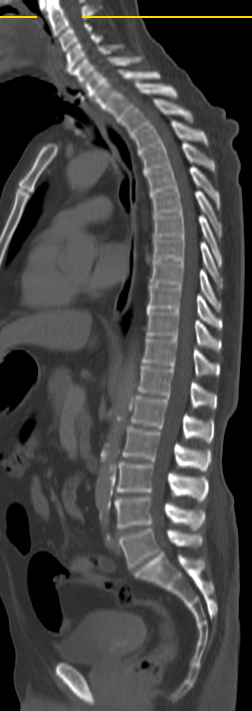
The yellow line on this side view shows where the following axial slice lies.
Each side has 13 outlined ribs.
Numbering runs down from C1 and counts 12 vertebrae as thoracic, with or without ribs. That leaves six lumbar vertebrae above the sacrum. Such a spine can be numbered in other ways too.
The line runs through the body of C2.
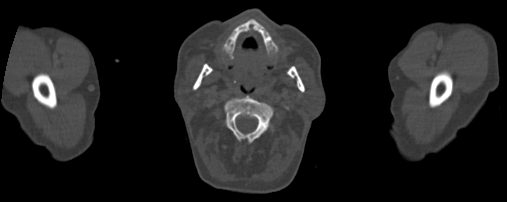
CT, axial slice, bone window.
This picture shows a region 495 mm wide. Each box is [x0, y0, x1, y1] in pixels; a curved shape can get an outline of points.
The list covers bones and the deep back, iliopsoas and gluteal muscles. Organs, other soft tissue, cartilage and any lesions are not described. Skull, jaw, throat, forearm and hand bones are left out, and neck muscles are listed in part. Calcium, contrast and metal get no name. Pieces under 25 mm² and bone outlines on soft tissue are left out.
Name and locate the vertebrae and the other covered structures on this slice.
C2 vertebra at [224, 98, 272, 143]. Left humerus: [429, 70, 452, 107]. Right humerus at [32, 72, 56, 109].